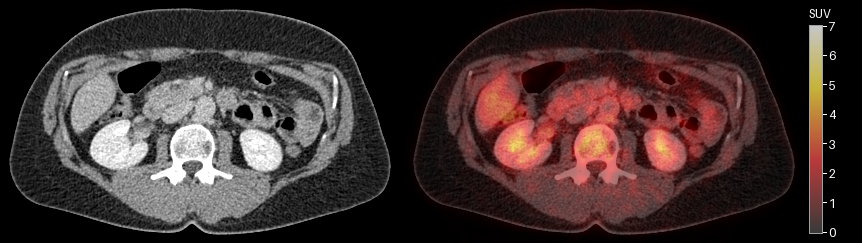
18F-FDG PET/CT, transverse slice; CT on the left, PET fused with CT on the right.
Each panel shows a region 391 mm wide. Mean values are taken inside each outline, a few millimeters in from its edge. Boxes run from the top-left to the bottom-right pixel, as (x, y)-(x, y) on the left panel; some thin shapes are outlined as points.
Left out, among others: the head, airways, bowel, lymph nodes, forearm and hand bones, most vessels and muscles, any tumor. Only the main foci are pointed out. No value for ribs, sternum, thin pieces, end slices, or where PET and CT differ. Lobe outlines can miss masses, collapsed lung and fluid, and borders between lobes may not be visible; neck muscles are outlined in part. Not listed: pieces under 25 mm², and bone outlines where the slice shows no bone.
Abdomen.
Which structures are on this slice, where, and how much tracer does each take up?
Outlined structures:
Left kidney: (240, 129)-(281, 171); mean SUV 2.7, similar to the liver
Right kidney: (89, 120)-(147, 168); mean SUV 3.0, above the liver
Liver: (71, 73)-(114, 132); mean SUV 2.6
Pancreas: (154, 83)-(199, 103); mean SUV 1.9, below the liver
Aorta: (196, 97)-(215, 117); mean SUV 1.8, below the liver
IVC: (162, 101)-(190, 122); mean SUV 1.5, below the liver
Left paraspinal muscles: (197, 177)-(264, 219); mean SUV 1.0
Right paraspinal muscles: (115, 180)-(188, 220); mean SUV 0.8
Left psoas muscle: (219, 130)-(230, 165); mean SUV 1.1
Right psoas muscle: (157, 137)-(167, 165)
Vertebra: (151, 124)-(231, 185); mean SUV 3.1
Increased uptake in or close to the right kidney lies at (107, 140)-(116, 150); SUV up to 4.7 here.